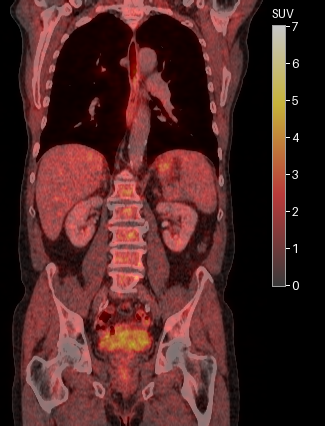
FDG PET/CT, coronal view; PET fused with CT.
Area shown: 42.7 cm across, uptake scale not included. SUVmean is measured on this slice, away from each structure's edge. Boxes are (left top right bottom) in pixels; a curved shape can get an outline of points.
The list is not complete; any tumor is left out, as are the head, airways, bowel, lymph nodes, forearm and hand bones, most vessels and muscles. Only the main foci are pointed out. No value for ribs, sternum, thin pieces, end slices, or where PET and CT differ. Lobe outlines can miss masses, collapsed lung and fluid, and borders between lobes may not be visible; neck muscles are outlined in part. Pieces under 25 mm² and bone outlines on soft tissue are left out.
The plane lies in the middle of the trunk.
| Structure | Location | Uptake |
|---|---|---|
| left adrenal gland | (153 188 158 194) | - |
| right adrenal gland | (97 173 106 187) | - |
| urinary bladder | (120 334 149 354) | peak SUV 4.8 in this picture |
| left kidney | (156 201 197 250) | SUVmean 1.8 |
| right kidney | (65 195 101 247) | SUVmean 1.9 |
| liver | (35 145 102 239) | SUVmean 1.9 |
| left lower lobe | (147 98 217 170) and (150 103 153 108) | SUVmean 0.4 |
| right lower lobe | (37 75 129 170) | SUVmean 0.4 |
| left upper lobe | (136 15 207 98) | SUVmean 0.4 |
| right upper lobe | (50 13 130 100) | SUVmean 0.4 |
| spleen | (158 148 216 213) | SUVmean 1.8 |
| stomach | (158 173 167 179) and (163 160 169 168) | - |
| aorta | (128 105 149 168) and (139 49 155 72) | SUVmean 1.2 |
| left iliac vein | outline 137,283 141,283 150,296 154,298 160,312 157,318 154,318 147,302 137,296 | SUVmean 1.3 |
| right iliac vein | (93 293 106 309) | - |
| pulmonary artery | (147 75 171 108) | SUVmean 1.6 |
| left gluteus medius | (202 281 221 348) | SUVmean 1.4 |
| right gluteus medius | (22 272 47 357) | SUVmean 1.4 |
| left gluteus minimus | (189 304 206 352) | SUVmean 1.3 |
| right gluteus minimus | (37 300 59 356) | SUVmean 1.3 |
| left iliopsoas | outline 144,205 148,206 154,220 155,232 160,240 166,261 167,271 163,290 168,291 170,287 178,283 179,285 184,285 192,274 195,276 195,292 177,311 168,316 161,312 158,295 147,277 146,253 148,242 146,233 149,220 142,213 | SUVmean 1.1 |
| right iliopsoas | outline 103,206 107,214 105,221 108,235 107,260 96,290 89,298 84,311 78,312 60,299 53,280 54,274 58,272 62,278 73,276 81,285 85,284 82,263 93,236 97,232 | SUVmean 1.1 |
| left ilium and acetabulum | outline 198,266 204,266 211,280 205,279 202,283 200,294 188,319 188,341 190,344 188,346 175,346 169,350 167,357 173,364 171,369 156,374 156,355 163,337 165,321 170,315 184,306 196,292 196,270 | SUVmean 1.5 |
| left inferior pubic (ischiopubic) ramus and ischium | (142 381 153 399) | SUVmean 1.2 |
| right ilium and acetabulum | outline 48,263 53,263 55,266 52,280 57,296 73,312 80,315 82,333 90,360 90,372 88,374 77,371 74,367 74,364 79,359 79,355 74,348 70,346 60,348 58,342 60,315 48,284 48,272 46,271 | SUVmean 1.3 |
| right inferior pubic (ischiopubic) ramus and ischium | (92 381 104 397) | SUVmean 1.1 |
| left clavicle | (183 0 193 5) | - |
| right clavicle | (68 0 80 7) | - |
| left femur | (166 343 215 425) | SUVmean 0.7 |
| right femur | (26 343 79 414) | SUVmean 0.8 |
| left humerus | (212 0 239 16) | SUVmean 0.5 |
| right humerus | (35 0 47 10) | - |
| left scapula | (210 8 228 35) and (220 66 229 106) and (197 0 203 8) | SUVmean 1.6 |
| right scapula | outline 65,2 68,2 71,8 70,12 66,16 60,16 55,24 48,39 39,71 40,106 37,108 33,97 32,79 35,53 43,29 41,13 51,4 62,6 | SUVmean 1.5 |
| vertebrae (parts of 9 levels) | (125 0 141 5) and (122 4 143 20) and (126 21 138 29) and (117 169 131 177) and (107 180 139 200) and (108 205 143 222) and (109 227 146 245) and (109 248 145 267) and (109 270 141 292) | SUVmean 2.4 |
| right ribs | (95 6 118 12) and (76 17 90 25) and (60 34 67 42) and (53 51 58 57) and (49 66 53 72) and (46 81 52 89) and (43 98 48 106) and (41 116 45 128) and (32 143 38 155) and (30 173 33 181) and (29 206 34 215) | - |
| left ribs | (144 6 149 14) and (156 8 171 14) and (181 21 191 27) and (198 39 204 46) and (203 54 207 59) and (205 68 210 74) and (208 83 212 91) and (210 101 215 112) and (212 122 217 134) and (217 148 221 159) and (219 175 223 185) and (217 208 221 219) | - |
Increased uptake in or close to the urinary bladder lies at (117 332 127 342), (128 342 135 346) and (138 336 147 344); brightest of these: peak SUV 4.8 in this picture.
Focal uptake in the chest, near the midline, at (133 69 136 74): peak SUV 3.2 in this picture. Focal uptake in the chest, near the midline, at (132 77 136 85): peak SUV 3.1 in this picture.
There is also increased uptake at (111 343 114 346) (peak SUV 4.0 in this picture).